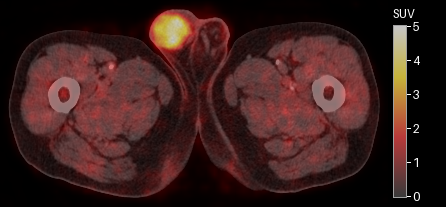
PET/CT with FDG, transverse slice; PET fused with CT.
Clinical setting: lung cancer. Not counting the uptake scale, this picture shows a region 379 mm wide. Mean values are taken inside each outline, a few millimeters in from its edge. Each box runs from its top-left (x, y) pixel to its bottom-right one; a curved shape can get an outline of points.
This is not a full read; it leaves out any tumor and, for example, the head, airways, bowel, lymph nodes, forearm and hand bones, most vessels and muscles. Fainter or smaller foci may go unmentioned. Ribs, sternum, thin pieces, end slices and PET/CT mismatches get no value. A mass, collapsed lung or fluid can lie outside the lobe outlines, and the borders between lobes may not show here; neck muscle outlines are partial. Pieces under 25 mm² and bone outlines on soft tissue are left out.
Upper thighs.
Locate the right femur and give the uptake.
At (48, 77) to (79, 112); SUVmean about 0.8.
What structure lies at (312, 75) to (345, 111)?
Left femur, SUVmean about 0.6.
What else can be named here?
Right gluteus maximus: (56, 135) to (130, 178); SUVmean about 0.7
Left gluteus maximus: (280, 138) to (341, 175); SUVmean about 0.7
A focus of increased uptake lies in the region below the hip bones, right of the midline, at (167, 19) to (182, 43); peak SUV 4.9 in this picture.